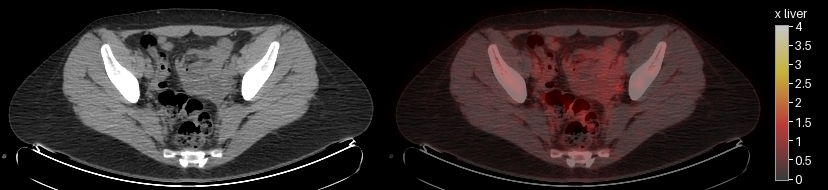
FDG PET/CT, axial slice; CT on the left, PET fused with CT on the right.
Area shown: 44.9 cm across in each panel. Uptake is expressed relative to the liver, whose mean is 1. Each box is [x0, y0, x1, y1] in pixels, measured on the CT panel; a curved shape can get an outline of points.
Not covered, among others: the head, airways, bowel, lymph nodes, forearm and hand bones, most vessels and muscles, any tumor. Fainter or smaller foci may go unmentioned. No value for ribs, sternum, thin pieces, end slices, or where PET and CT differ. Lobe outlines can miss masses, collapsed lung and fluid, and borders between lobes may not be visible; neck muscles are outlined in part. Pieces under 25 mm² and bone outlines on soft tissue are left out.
The slice passes through the pelvis.
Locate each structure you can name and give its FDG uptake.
Outlined structures:
Left external iliac artery: [231, 56, 236, 62]
Right external iliac artery: [146, 59, 150, 66]
Left external iliac vein: [228, 63, 236, 75]
Right external iliac vein: [145, 67, 152, 78]
Left gluteus maximus: outline 303,95 307,98 307,106 302,114 269,130 237,156 231,157 227,154 231,141 252,116; mean uptake 0.2 times the liver's
Right gluteus maximus: outline 74,100 103,108 131,121 151,138 161,157 152,157 128,142 87,124 76,113; mean uptake 0.3 times the liver's
Left gluteus medius: [258, 39, 314, 105]; mean uptake 0.3 times the liver's
Right gluteus medius: [65, 44, 107, 103] and [115, 106, 124, 112]; mean uptake 0.3 times the liver's
Left gluteus minimus: [265, 41, 291, 88]; mean uptake 0.2 times the liver's
Right gluteus minimus: outline 91,42 98,47 103,71 121,98 107,92 91,77 88,71; mean uptake 0.3 times the liver's
Left iliopsoas: [236, 29, 276, 71]; mean uptake 0.2 times the liver's
Right iliopsoas: [103, 33, 144, 76]; mean uptake 0.3 times the liver's
Left ilium: [242, 42, 278, 99]; mean uptake 0.5 times the liver's
Right ilium: [101, 44, 138, 102]; mean uptake 0.6 times the liver's
Sacrum: [164, 150, 206, 166] and [208, 150, 221, 156]; mean uptake 0.5 times the liver's